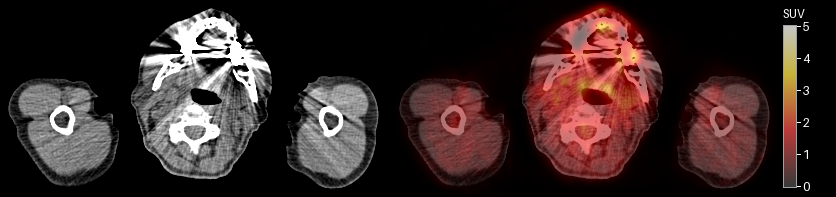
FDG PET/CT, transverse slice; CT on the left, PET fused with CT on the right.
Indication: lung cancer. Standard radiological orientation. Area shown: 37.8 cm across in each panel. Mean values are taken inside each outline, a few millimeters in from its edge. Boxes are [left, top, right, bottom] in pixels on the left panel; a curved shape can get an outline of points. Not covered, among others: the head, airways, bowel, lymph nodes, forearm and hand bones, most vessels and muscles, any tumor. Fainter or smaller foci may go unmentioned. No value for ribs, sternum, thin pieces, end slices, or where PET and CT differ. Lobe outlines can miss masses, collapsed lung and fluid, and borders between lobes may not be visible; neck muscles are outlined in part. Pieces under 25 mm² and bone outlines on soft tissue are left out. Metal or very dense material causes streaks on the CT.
Level of the upper cervical spine.
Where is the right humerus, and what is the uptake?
At [50, 105, 74, 134]; SUVmean 1.2.
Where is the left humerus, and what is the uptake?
At [319, 106, 342, 136]; SUVmean 1.0.
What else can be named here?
Cervical vertebrae (parts of two levels): [188, 105, 202, 113] and [169, 114, 218, 153]; SUVmean 1.4